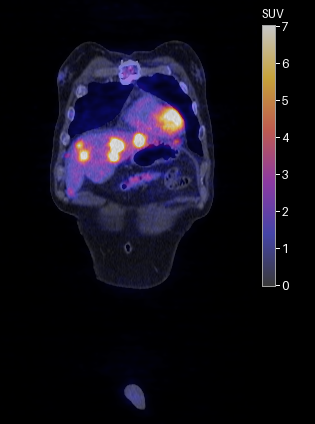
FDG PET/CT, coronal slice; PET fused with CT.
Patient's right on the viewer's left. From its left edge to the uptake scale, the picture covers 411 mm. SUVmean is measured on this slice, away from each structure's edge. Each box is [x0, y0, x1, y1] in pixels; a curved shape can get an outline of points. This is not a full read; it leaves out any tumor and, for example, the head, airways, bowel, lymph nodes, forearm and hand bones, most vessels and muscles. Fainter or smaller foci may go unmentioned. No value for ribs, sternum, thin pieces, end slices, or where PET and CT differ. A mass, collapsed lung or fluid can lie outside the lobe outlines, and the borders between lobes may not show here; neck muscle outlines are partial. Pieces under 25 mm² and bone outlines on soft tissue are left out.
The plane lies in the front part of the trunk.
| Structure | Location | Uptake |
|---|---|---|
| liver | [65, 131, 138, 194] and [147, 137, 155, 143] | SUVmean 2.0 |
| right middle lobe | [69, 88, 127, 136] | SUVmean 0.8 |
| left upper lobe | outline 156,75 171,77 189,99 191,112 197,122 197,140 200,143 200,151 202,153 198,153 189,147 189,141 187,140 188,120 183,109 172,100 168,102 164,98 158,97 153,91 143,89 137,83 142,79 150,79 | SUVmean 0.6 |
| right upper lobe | [90, 84, 131, 91] | - |
| stomach | [130, 141, 179, 168] | SUVmean 1.0; in or next to it: peak above SUV 7, the top of the scale |
| myocardium | [159, 107, 183, 134] | peak above SUV 7, the top of the scale |
| left ventricle | [167, 114, 179, 128] | - |
| right ventricle | [125, 94, 171, 138] | SUVmean 2.2 |
| sternum | [118, 60, 139, 83] | - |
| right ribs | [76, 86, 85, 97] and [67, 109, 73, 119] and [60, 133, 68, 145] | - |
| left ribs | [167, 69, 169, 74] and [180, 83, 186, 93] and [192, 103, 196, 113] and [198, 126, 204, 138] | - |
There is also increased uptake at [106, 137, 125, 162], [75, 141, 89, 162] and [132, 137, 141, 145] (highest among them: peak above SUV 7, the top of the scale).